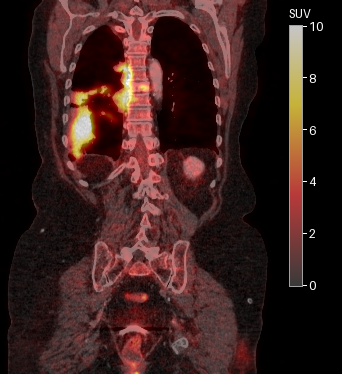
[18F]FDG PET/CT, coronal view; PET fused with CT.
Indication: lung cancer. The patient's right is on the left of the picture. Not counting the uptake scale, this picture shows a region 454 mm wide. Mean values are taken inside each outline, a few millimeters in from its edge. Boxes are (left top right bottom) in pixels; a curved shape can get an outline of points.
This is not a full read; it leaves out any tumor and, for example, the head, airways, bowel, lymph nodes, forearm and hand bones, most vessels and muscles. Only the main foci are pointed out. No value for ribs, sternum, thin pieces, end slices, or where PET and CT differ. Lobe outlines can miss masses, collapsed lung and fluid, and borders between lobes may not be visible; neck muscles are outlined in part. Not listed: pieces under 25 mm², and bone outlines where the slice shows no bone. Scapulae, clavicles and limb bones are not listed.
The plane lies in the back part of the trunk.
Left kidney: (183 157 203 176). The left lower lobe is at (151 51 217 151), SUVmean about 0.6. The right lower lobe is at (85 93 121 158) and (72 69 121 93) and (69 155 74 158) and (71 104 76 106), SUVmean about 1.0. Left upper lobe, (151 17 206 64), SUVmean about 0.5. The right upper lobe is at (73 27 123 83), SUVmean about 0.8. The aorta is at (149 59 162 96), SUVmean about 2.1. Left deep back muscles, (149 200 178 242) and (140 0 154 10), SUVmean about 1.1. Right deep back muscles (102 183 137 249) and (114 0 131 13): SUVmean about 1.1. Left gluteus maximus (191 269 233 373): SUVmean about 0.8. Right gluteus maximus (44 258 97 373): SUVmean about 0.8. Left gluteus medius, (187 251 198 284), SUVmean about 1.1. Left hip bone, (167 240 188 292) and (172 337 187 352), SUVmean about 1.6. The right hip bone is at (92 241 111 291), SUVmean about 1.4. The sacrum is at (146 251 171 286) and (106 254 131 284) and (129 262 148 275), SUVmean about 1.7. The vertebrae (parts of 17 levels) are at (130 6 142 15) and (138 10 154 23) and (114 11 133 24) and (125 24 131 35) and (140 24 146 40) and (128 37 132 40) and (126 41 146 53) and (128 56 145 66) and (128 69 146 80) and (128 82 148 91) and (126 93 150 105) and (127 108 150 120) and (127 122 150 135) and (144 137 152 148) and (128 139 134 149) and (147 154 157 165) and (127 157 139 178) and (137 170 161 198) and (130 172 136 181) and (153 187 167 198) and (132 193 136 197) and (141 198 156 213) and (156 208 160 213) and (140 214 150 227) and (137 227 145 239) and (124 241 154 254), SUVmean about 2.7 outside the focus. The right ribs are at (110 12 114 16) and (83 25 95 33) and (115 26 124 31) and (124 37 126 45) and (74 43 81 53) and (69 63 74 70) and (66 79 70 87) and (64 96 68 105) and (63 114 67 123) and (62 135 66 145) and (122 140 126 148) and (68 160 73 169) and (106 164 125 179) and (80 179 87 184). Left ribs: (155 9 182 16) and (190 23 198 32) and (147 26 152 32) and (147 36 150 43) and (202 43 207 51) and (208 61 212 70) and (212 79 217 87) and (214 96 219 105) and (215 114 220 124) and (216 135 221 144) and (154 137 157 146) and (158 156 162 164) and (216 157 220 166) and (210 179 214 186).
Increased uptake in the chest, right of the midline, next to the right lower lobe covers (69 58 137 158) (peak over SUV 10, where the scale ends). Focal uptake in the region below the hip bones, near the midline, at (132 372 138 373): peak SUV 8.7 in this picture. There is a focus of increased uptake in the spine (peak SUV 6.9 in this picture), at (138 84 150 90). There is a focus of increased uptake in the right lung field, in or next to the right lower lobe (peak SUV 4.7 in this picture), at (101 112 112 118).
There is also increased uptake at (142 295 145 298) (peak SUV 5.2 in this picture).